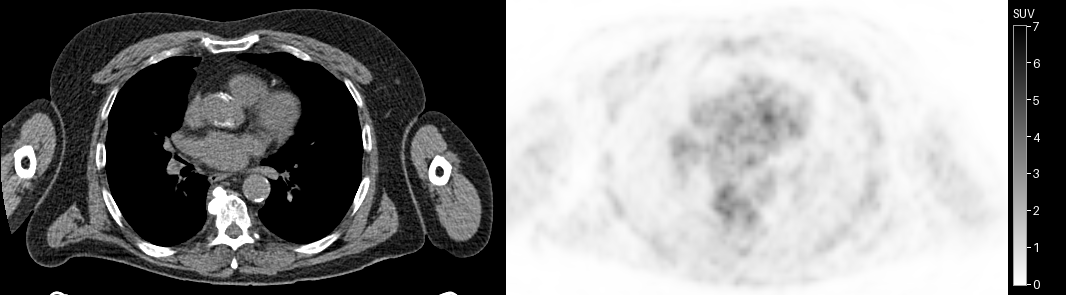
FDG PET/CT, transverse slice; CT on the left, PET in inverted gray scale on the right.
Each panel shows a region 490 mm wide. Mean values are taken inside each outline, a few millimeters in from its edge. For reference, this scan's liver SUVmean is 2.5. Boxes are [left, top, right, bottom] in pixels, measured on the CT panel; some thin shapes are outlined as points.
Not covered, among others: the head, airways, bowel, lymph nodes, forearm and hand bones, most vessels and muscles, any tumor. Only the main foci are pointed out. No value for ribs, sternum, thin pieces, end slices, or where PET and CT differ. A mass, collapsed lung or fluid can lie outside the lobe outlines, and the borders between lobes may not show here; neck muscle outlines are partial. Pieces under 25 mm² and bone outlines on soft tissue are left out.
Thoracic level.
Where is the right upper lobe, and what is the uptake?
At [107, 58, 196, 135]; SUVmean 0.4, well below the liver.
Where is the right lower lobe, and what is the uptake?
At [109, 168, 208, 246]; SUVmean 0.6, well below the liver.
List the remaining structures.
Left upper lobe: [240, 53, 362, 161]; SUVmean 0.4, well below the liver
Myocardium: [249, 88, 303, 141]; SUVmean 2.3, similar to the liver
Right middle lobe: [106, 93, 185, 178]; SUVmean 0.5, well below the liver
Left ribs: [301, 53, 310, 60] and [346, 81, 360, 106] and [363, 125, 370, 151] and [352, 178, 368, 214] and [295, 235, 336, 252]
Left lower lobe: [258, 156, 360, 243]; SUVmean 0.7, well below the liver
Right deep back muscles: [183, 245, 230, 269]; SUVmean 0.9
Left atrium: [200, 132, 259, 169]; SUVmean 1.9, below the liver
Right ribs: [149, 56, 157, 63] and [101, 90, 116, 118] and [97, 144, 105, 169] and [103, 192, 122, 226] and [140, 244, 174, 255]
Aorta: [203, 95, 233, 124] and [243, 175, 270, 201]; SUVmean 1.8, below the liver
Right ventricle: [224, 73, 267, 104]; SUVmean 1.6, below the liver
Right humerus: [15, 145, 35, 178]; SUVmean 0.8
Vertebrae (parts of two levels): [208, 196, 253, 248] and [232, 258, 236, 268]; SUVmean 2.5
Left humerus: [429, 155, 450, 185]; SUVmean 0.8
Sternum: [209, 37, 249, 52]
Left deep back muscles: [240, 245, 287, 266]; SUVmean 0.7
Right atrium: [181, 93, 200, 124]; SUVmean 1.7, below the liver